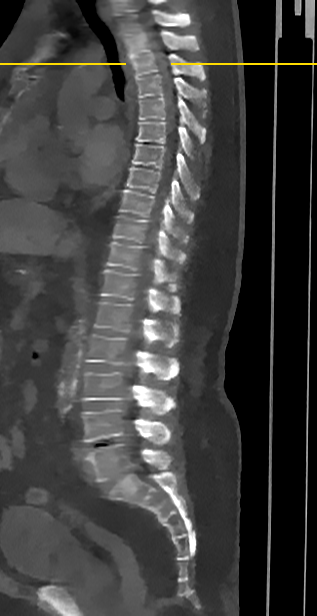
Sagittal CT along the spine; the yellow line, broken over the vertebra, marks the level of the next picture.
The line runs through the body of T3.
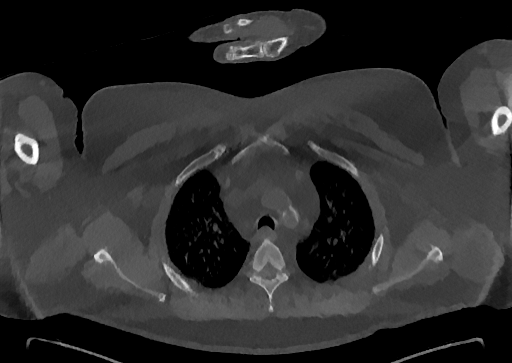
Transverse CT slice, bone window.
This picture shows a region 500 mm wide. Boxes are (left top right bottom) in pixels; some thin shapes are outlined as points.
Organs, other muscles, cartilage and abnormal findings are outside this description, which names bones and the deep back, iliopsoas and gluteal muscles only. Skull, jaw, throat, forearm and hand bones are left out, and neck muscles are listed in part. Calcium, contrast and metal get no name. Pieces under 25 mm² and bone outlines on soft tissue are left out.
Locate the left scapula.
Outline 433,246 440,247 443,252 441,262 427,263 413,276 393,283 383,291 375,291 379,284 415,271.
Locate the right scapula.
Outline 104,247 127,278 144,289 155,290 162,294 163,300 124,280 109,263 96,263 93,255.
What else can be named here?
Right 2nd rib: outline 217,147 219,154 210,163 195,169 174,189 175,181 186,167
Left deep back muscles: (275 284 308 312)
Left 3rd rib: (371 236 382 268)
Left 2nd rib: (318 149 359 177)
Right deep back muscles: (231 286 267 312)
Left humerus: (493 105 511 131)
Right 3rd rib: (164 266 197 295)
Right humerus: (12 131 37 164)
T3 vertebra: (252 241 286 270) and outline 281,275 286,275 287,279 274,290 271,300 272,311 269,311 269,295 250,278 257,277 269,281